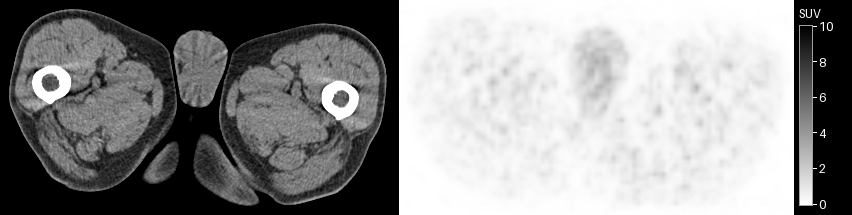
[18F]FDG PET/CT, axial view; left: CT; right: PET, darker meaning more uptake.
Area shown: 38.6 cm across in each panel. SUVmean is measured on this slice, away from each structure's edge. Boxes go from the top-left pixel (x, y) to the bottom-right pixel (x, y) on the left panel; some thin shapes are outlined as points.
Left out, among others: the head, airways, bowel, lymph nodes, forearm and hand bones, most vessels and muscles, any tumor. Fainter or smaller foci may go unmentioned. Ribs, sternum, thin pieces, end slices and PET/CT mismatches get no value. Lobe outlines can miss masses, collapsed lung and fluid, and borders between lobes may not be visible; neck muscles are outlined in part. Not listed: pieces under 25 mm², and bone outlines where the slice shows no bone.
Level of the upper thighs, below the pelvic bones.
On this slice:
- Left gluteus maximus: (287, 140) to (343, 184); SUVmean 0.6
- Right gluteus maximus: (45, 131) to (52, 139)
- Left femur: (321, 80) to (358, 119); SUVmean 0.7
- Right femur: (32, 65) to (70, 103); SUVmean 0.5